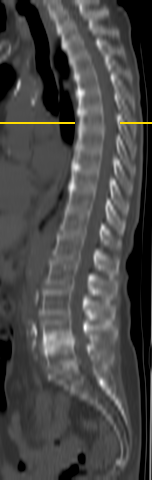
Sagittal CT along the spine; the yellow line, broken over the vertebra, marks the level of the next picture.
The line runs through the body of T7.
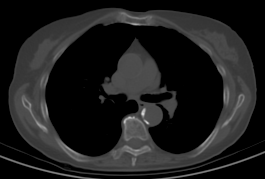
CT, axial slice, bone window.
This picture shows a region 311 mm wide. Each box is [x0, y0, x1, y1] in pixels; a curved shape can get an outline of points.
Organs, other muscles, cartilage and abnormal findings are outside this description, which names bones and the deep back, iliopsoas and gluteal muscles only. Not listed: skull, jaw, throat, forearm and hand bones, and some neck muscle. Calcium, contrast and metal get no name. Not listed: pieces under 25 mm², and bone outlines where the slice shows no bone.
[{"structure": "part of T6", "location": "[132, 157, 135, 164]"}, {"structure": "T7 vertebra", "location": "[123, 117, 148, 140] and [112, 146, 150, 158]"}, {"structure": "left 4th rib", "location": "[201, 45, 211, 54]"}, {"structure": "left 5th rib", "location": "[217, 65, 224, 76]"}, {"structure": "left 6th rib", "location": "[224, 87, 228, 106]"}, {"structure": "left 7th rib", "location": "[192, 128, 217, 156]"}, {"structure": "right 4th rib", "location": "[53, 48, 64, 61]"}, {"structure": "right 5th rib", "location": "[40, 74, 47, 88]"}, {"structure": "right 6th rib", "location": "[41, 101, 48, 121]"}, {"structure": "right 7th rib", "location": "[57, 139, 89, 161]"}, {"structure": "sternum", "location": "[123, 13, 148, 24]"}, {"structure": "left scapula", "location": "[222, 94, 244, 126]"}, {"structure": "right scapula", "location": "[22, 96, 47, 131]"}, {"structure": "left deep back muscles", "location": "[138, 155, 164, 166]"}, {"structure": "right deep back muscles", "location": "[108, 155, 130, 166]"}]